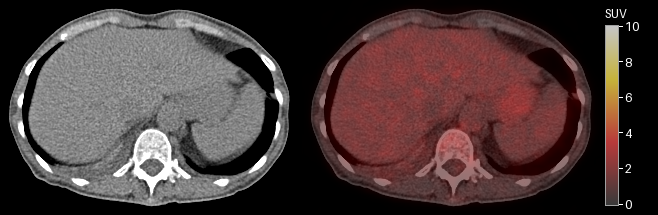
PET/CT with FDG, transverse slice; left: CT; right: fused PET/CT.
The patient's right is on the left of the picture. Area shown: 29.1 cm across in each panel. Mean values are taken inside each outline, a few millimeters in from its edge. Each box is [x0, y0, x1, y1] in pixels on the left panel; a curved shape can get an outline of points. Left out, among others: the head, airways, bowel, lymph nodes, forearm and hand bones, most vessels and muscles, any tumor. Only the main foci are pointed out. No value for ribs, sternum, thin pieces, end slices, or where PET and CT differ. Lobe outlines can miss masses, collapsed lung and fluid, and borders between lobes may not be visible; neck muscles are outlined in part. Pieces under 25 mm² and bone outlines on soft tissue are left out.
Lower chest and upper abdomen.
Structures:
Liver: [28, 27, 234, 160]; SUVmean 1.8
Left lower lobe: outline 269,101 277,102 274,134 266,151 251,166 235,174 213,174 193,168 190,164 201,170 221,167 248,152 264,132 and [228, 48, 272, 91]; SUVmean 0.6
Right lower lobe: outline 53,48 38,67 26,107 27,134 42,157 28,140 24,129 22,104 33,68 39,59
Spleen: [192, 85, 263, 158]; SUVmean 1.6
Stomach: [178, 79, 234, 123]; SUVmean 2.3
Aorta: [156, 105, 181, 131]; SUVmean 1.6
Inferior vena cava: [124, 104, 138, 118]
Left deep back muscles: [156, 179, 214, 200]; SUVmean 0.8
Right deep back muscles: [99, 178, 146, 198]; SUVmean 0.7
Vertebra: [133, 130, 175, 194]; SUVmean 2.0
Right ribs: [25, 61, 35, 74] and [18, 93, 23, 104] and [18, 121, 23, 135] and [36, 155, 50, 171] and [113, 160, 131, 175] and [71, 178, 88, 185]
Left ribs: [261, 55, 274, 69] and [275, 88, 281, 103] and [275, 121, 280, 137] and [250, 156, 266, 172] and [173, 160, 189, 177] and [216, 179, 227, 184]